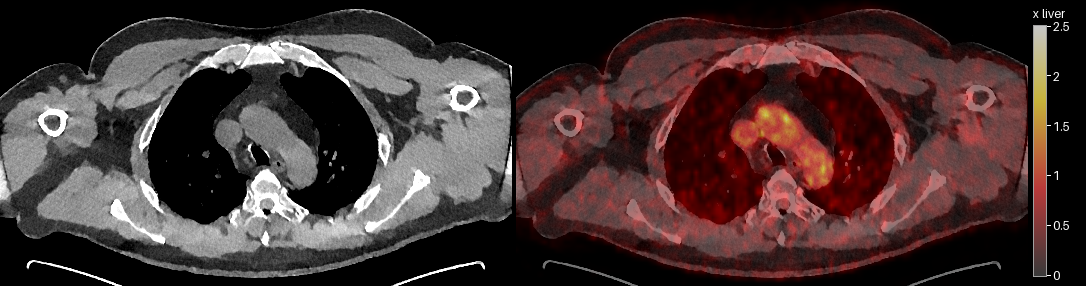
PET/CT with FDG, transverse slice; left: CT; right: fused PET/CT.
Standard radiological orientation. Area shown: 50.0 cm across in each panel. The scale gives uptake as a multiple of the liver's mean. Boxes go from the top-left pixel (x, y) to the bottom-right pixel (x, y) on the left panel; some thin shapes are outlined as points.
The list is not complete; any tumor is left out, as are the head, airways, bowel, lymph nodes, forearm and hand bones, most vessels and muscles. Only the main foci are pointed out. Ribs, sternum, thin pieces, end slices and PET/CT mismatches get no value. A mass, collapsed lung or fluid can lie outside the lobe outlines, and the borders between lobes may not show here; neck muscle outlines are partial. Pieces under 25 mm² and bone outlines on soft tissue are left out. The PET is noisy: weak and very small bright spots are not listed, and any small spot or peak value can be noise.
Chest.
[{"structure": "left lower lobe", "location": "(290, 193) to (335, 215)"}, {"structure": "left upper lobe", "location": "(281, 66) to (378, 211)", "uptake": "mean uptake 0.4 times the liver's"}, {"structure": "right upper lobe", "location": "(149, 67) to (251, 223)", "uptake": "mean uptake 0.4 times the liver's"}, {"structure": "aorta", "location": "(241, 104) to (317, 186)", "uptake": "mean uptake 1.1 times the liver's"}, {"structure": "left deep back muscles", "location": "(271, 218) to (305, 241)", "uptake": "mean uptake 0.4 times the liver's"}, {"structure": "right deep back muscles", "location": "(228, 219) to (262, 243)", "uptake": "mean uptake 0.4 times the liver's"}, {"structure": "left humerus", "location": "(451, 84) to (479, 111)", "uptake": "mean uptake 0.3 times the liver's"}, {"structure": "right humerus", "location": "(38, 107) to (66, 135)", "uptake": "mean uptake 0.3 times the liver's"}, {"structure": "left scapula", "location": "outline (418, 170) (429, 178) (427, 185) (408, 197) (392, 217) (368, 231) (368, 222) (381, 221) (399, 205) (410, 191)"}, {"structure": "right scapula", "location": "outline (115, 199) (119, 199) (123, 211) (133, 224) (147, 232) (162, 236) (163, 241) (153, 240) (149, 235) (133, 228) (128, 221) (116, 218) (110, 212) (110, 206)"}, {"structure": "sternum", "location": "(241, 43) to (282, 66)"}, {"structure": "vertebrae (parts of two levels)", "location": "(255, 172) to (280, 183) and outline (253, 186) (277, 192) (278, 203) (297, 212) (301, 220) (295, 223) (283, 215) (272, 214) (275, 202) (265, 197) (258, 206) (265, 216) (269, 216) (268, 220) (255, 215) (244, 223) (233, 223) (239, 212) (252, 208) (255, 201) and (262, 235) to (268, 243)", "uptake": "mean uptake 0.5 times the liver's"}, {"structure": "right ribs", "location": "(194, 57) to (213, 70) and outline (158, 107) (159, 113) (150, 140) (141, 149) (141, 133) and (141, 181) to (162, 212) and (242, 192) to (251, 209) and (230, 210) to (239, 221)"}, {"structure": "left ribs", "location": "outline (303, 47) (316, 53) (344, 77) (348, 84) (330, 70) (304, 64) (300, 60) and (378, 133) to (390, 163) and (355, 184) to (379, 212) and (281, 190) to (308, 216)"}]